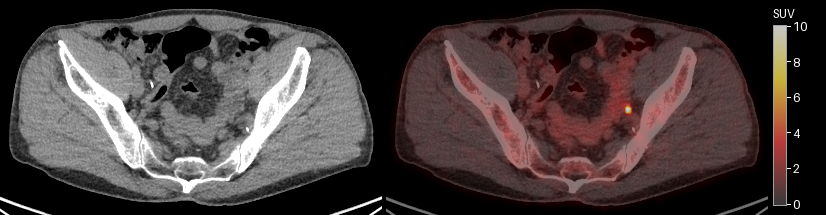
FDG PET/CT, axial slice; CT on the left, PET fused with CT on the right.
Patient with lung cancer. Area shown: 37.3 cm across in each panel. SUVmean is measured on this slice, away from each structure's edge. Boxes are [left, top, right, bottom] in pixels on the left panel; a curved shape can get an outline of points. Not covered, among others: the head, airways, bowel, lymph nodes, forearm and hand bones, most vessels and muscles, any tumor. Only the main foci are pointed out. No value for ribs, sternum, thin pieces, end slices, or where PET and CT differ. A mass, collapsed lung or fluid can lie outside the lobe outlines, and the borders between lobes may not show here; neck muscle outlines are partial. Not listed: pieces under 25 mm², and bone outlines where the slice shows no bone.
Pelvis.
Left iliac artery at [244, 61, 250, 68]. Right iliac artery at [132, 66, 139, 77]. Left iliac vein at [238, 75, 246, 90]. The right iliac vein is at [131, 77, 143, 96]. Left paraspinal muscles: [206, 185, 217, 191]. The right paraspinal muscles are at [159, 181, 177, 188]. Left gluteus maximus, outline 357,130 356,148 343,160 283,175 245,191 234,187 239,179 276,153, mean SUV 0.6. The right gluteus maximus is at outline 38,135 62,138 99,153 133,171 144,181 146,188 132,189 88,171 44,160 30,146 30,137, mean SUV 0.6. Left gluteus medius, [277, 61, 359, 143], mean SUV 0.7. Right gluteus medius, [21, 62, 110, 149], mean SUV 0.6. The left gluteus minimus is at outline 319,56 330,60 321,89 303,112 287,120 286,114 306,90 313,61, mean SUV 0.7. The right gluteus minimus is at outline 47,50 55,55 63,80 92,110 94,120 75,109 52,88 41,66 41,57, mean SUV 0.6. The left iliopsoas muscle is at [247, 33, 310, 92], mean SUV 0.6. The right iliopsoas muscle is at [62, 33, 131, 96], mean SUV 0.5. Left iliac bone outline 299,48 304,48 309,56 303,90 265,138 251,162 239,171 241,145 254,128 259,102 287,73: mean SUV 1.6. Right iliac bone, outline 59,41 89,76 121,101 140,137 139,160 133,167 122,159 95,110 69,86 59,53, mean SUV 1.5. Sacrum outline 143,137 155,158 166,166 176,159 193,157 213,168 238,149 238,170 227,180 202,181 184,192 178,181 155,177 142,167: mean SUV 1.4.
Further areas of uptake in the abdomen or pelvis: [239, 105, 245, 113]; peak above the display maximum of SUV 10.